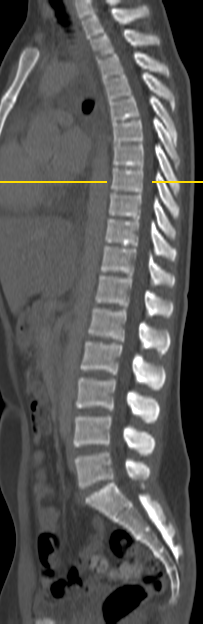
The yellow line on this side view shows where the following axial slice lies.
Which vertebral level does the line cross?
The line crosses the T8 vertebral body.
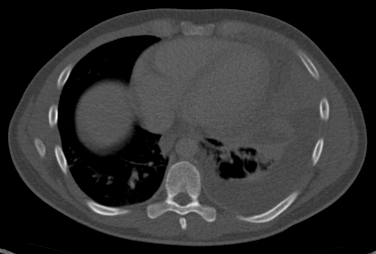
CT, axial slice, bone window.
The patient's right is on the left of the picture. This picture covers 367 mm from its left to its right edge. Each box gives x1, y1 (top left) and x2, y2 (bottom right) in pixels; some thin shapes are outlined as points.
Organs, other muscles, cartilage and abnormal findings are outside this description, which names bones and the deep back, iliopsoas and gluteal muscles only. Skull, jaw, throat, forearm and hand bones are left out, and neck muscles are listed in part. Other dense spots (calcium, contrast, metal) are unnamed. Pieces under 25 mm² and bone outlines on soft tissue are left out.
On this slice:
Part of T7: x1=180 y1=216 x2=185 y2=228
T8 vertebra: x1=148 y1=161 x2=214 y2=220
Left 5th rib: x1=298 y1=52 x2=319 y2=78
Left 6th rib: x1=320 y1=98 x2=328 y2=120
Left 7th rib: x1=312 y1=139 x2=322 y2=165
Left 8th rib: outline 292,193 296,193 293,200 273,219 265,222 249,222 237,217 247,218 265,213
Right 5th rib: x1=57 y1=67 x2=70 y2=88
Right 6th rib: x1=49 y1=106 x2=57 y2=128
Right 7th rib: x1=55 y1=147 x2=67 y2=174
Right 8th rib: x1=88 y1=203 x2=130 y2=214
Sternum: x1=186 y1=27 x2=206 y2=34
Right scapula: x1=35 y1=139 x2=44 y2=156
Left deep back muscles: x1=188 y1=215 x2=231 y2=235
Right deep back muscles: x1=134 y1=213 x2=177 y2=232